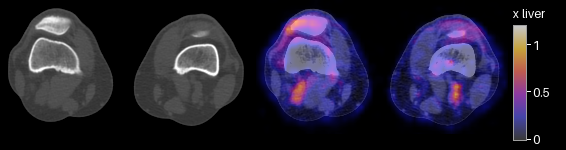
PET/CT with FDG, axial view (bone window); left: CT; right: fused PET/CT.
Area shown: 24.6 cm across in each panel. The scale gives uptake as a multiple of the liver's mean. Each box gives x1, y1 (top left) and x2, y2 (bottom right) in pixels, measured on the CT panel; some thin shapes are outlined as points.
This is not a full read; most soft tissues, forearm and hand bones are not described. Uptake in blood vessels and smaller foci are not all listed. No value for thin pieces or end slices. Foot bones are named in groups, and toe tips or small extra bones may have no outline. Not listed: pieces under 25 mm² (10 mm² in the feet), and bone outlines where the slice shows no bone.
At or near the knees.
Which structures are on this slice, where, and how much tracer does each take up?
The left femur is at x1=173 y1=43 x2=219 y2=76, mean uptake 0.2 times the liver's. Right femur, x1=28 y1=37 x2=82 y2=75, mean uptake 0.1 times the liver's. Left patella at x1=192 y1=27 x2=210 y2=37. The right patella is at x1=35 y1=15 x2=71 y2=35, mean uptake 0.5 times the liver's.